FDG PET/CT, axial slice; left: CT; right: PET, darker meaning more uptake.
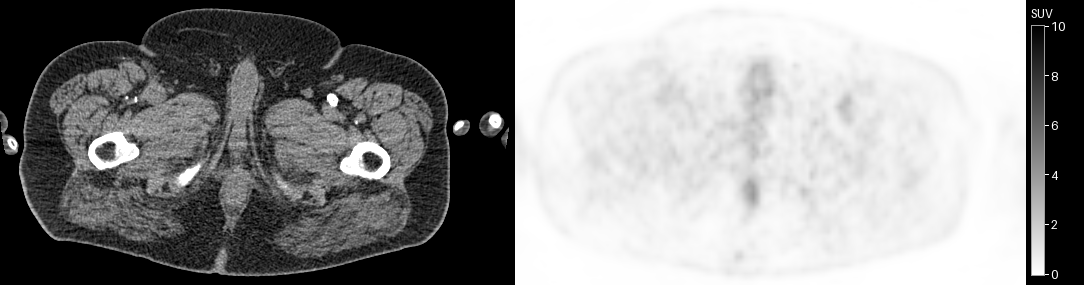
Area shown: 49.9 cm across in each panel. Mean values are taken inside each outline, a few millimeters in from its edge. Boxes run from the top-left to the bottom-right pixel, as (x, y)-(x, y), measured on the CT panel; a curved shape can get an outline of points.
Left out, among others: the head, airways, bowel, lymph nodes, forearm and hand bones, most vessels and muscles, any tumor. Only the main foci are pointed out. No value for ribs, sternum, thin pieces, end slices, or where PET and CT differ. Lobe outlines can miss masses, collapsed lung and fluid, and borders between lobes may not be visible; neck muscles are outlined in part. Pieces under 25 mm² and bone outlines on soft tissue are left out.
Pelvic level.
[{"structure": "left gluteus maximus", "location": "(280, 195)-(403, 254)", "uptake": "mean SUV 0.6"}, {"structure": "right gluteus maximus", "location": "(70, 181)-(178, 237)", "uptake": "mean SUV 0.5"}, {"structure": "right ischiopubic ramus and ischium", "location": "(177, 164)-(199, 184)"}, {"structure": "left femur", "location": "(341, 141)-(390, 178)", "uptake": "mean SUV 0.8"}, {"structure": "right femur", "location": "(88, 131)-(138, 169)", "uptake": "mean SUV 1.1"}]